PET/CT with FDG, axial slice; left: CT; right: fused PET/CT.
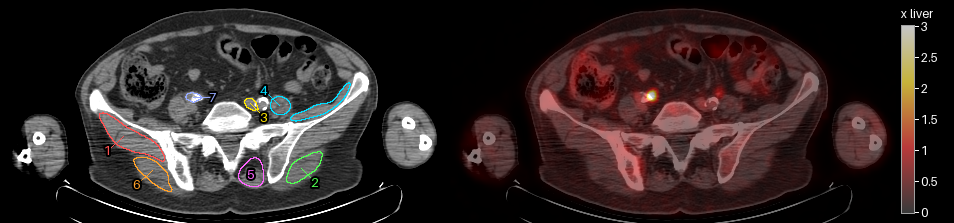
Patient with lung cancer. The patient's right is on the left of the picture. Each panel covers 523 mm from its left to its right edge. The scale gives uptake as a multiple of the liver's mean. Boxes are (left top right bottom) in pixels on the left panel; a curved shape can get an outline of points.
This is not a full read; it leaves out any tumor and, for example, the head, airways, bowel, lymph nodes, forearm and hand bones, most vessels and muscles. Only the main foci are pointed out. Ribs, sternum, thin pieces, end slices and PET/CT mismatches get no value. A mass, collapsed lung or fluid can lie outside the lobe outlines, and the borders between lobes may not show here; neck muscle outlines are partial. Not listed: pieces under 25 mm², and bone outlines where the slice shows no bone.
The slice passes through the pelvis.
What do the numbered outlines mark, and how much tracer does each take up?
1: right gluteus medius, mean uptake 0.3 times the liver's
2: left gluteus maximus, mean uptake 0.2 times the liver's
3: left iliac vein
4: left psoas and iliacus, mean uptake 0.3 times the liver's
5: left deep back muscles, mean uptake 0.2 times the liver's
6: right gluteus maximus, mean uptake 0.2 times the liver's
7: right iliac artery
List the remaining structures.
Left iliac artery: (257 98 268 109)
Right iliac vein: (188 103 196 112)
Right deep back muscles: (194 157 226 189); mean uptake 0.2 times the liver's
Left gluteus medius: outline 359,95 363,95 362,104 335,139 303,153 295,152 305,134 335,116; mean uptake 0.2 times the liver's
Right psoas: (168 97 189 121); mean uptake 0.3 times the liver's
Right iliacus: outline 113,107 126,109 138,118 149,118 163,123 167,127 155,129 144,125 125,117
Left ilium: outline 358,73 367,79 366,89 331,115 304,130 290,151 282,175 269,182 269,153 286,137 289,123 309,122 331,112 345,99; mean uptake 0.5 times the liver's
Right ilium: outline 94,91 100,94 110,108 128,120 151,131 169,132 173,148 186,160 191,177 191,190 177,184 168,168 166,154 155,138 111,112 93,110 90,107 90,97; mean uptake 0.6 times the liver's
Sacrum: outline 274,124 286,124 287,130 282,135 274,135 260,142 256,147 244,146 234,169 225,166 217,147 204,148 201,143 188,147 171,137 172,133 211,136 230,162 236,158 241,142 248,133 258,127; mean uptake 0.4 times the liver's
Vertebra: (204 102 250 130) and (206 149 213 154); mean uptake 0.6 times the liver's
There is a focus of increased uptake at the edge of the right iliac artery (peak above 3 times the liver's mean, the top of the scale), at (197 91 205 99).